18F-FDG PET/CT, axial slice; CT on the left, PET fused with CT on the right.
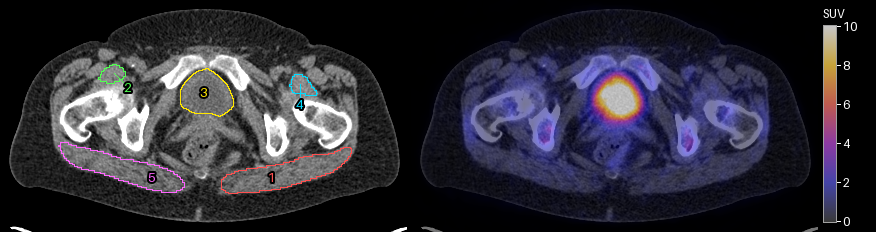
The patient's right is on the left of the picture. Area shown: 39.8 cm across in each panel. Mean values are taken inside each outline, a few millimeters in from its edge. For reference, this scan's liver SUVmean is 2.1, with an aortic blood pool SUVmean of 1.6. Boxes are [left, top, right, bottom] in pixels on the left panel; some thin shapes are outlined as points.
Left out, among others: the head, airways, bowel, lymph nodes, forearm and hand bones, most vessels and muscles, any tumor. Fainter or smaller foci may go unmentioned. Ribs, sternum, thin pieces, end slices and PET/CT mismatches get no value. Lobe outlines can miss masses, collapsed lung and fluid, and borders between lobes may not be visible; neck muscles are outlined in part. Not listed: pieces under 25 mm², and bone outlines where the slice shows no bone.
Pelvis.
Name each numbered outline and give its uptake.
1: left gluteus maximus, mean SUV 0.6
2: right iliopsoas muscle, mean SUV 0.9
3: bladder, peak above the display maximum of SUV 10
4: left iliopsoas muscle, mean SUV 1.0
5: right gluteus maximus, mean SUV 0.7
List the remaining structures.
Right femoral artery: [128, 57, 137, 66]
Left femoral vein: [271, 68, 279, 76]
Right femoral vein: [137, 60, 145, 70]
Left ischium: [265, 114, 288, 156]; mean SUV 2.4
Left pubis: [209, 56, 248, 90]; mean SUV 2.1
Right acetabulum and ischium: [118, 105, 148, 150]; mean SUV 2.2
Right pubis: [161, 56, 204, 89]; mean SUV 1.9
Left femur: [291, 99, 351, 148]; mean SUV 1.0
Right femur: [60, 84, 133, 141]; mean SUV 1.0